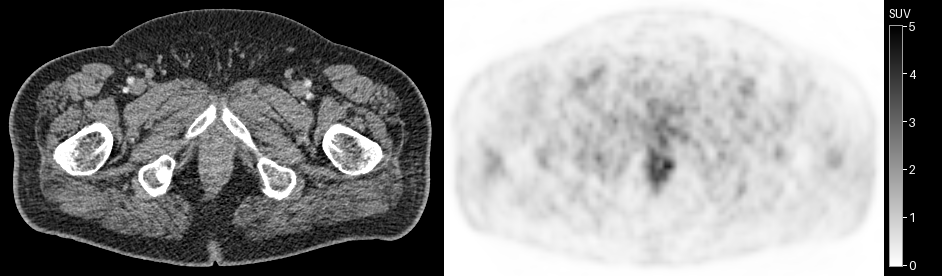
18F-FDG PET/CT, axial slice; left: CT; right: PET, darker meaning more uptake.
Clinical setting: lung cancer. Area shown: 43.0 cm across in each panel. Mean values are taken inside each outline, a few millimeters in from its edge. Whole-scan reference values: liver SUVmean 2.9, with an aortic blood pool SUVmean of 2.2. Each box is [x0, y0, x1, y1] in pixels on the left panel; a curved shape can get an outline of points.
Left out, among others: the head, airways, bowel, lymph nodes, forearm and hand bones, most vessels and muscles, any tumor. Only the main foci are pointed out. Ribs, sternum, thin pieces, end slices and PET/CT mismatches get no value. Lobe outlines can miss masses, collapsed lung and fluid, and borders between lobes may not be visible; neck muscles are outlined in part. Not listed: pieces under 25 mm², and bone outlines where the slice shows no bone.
The slice passes through the pelvis.
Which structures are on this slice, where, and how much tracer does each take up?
Left gluteus maximus [236, 179, 395, 237]: SUVmean 0.6. Right gluteus maximus [48, 179, 187, 237]: SUVmean 0.6. Left iliopsoas [321, 99, 344, 126]: SUVmean 0.9. Right iliopsoas [91, 97, 116, 124]: SUVmean 0.7. The left ischium and pubic bone are at outline 223,106 227,106 247,129 261,156 293,170 296,181 284,198 269,197 263,191 265,182 258,171 257,155 243,145 223,122, SUVmean 1.0. Right ischium, [139, 155, 174, 197], SUVmean 1.0. Right pubic bone [185, 104, 214, 138]: SUVmean 1.8. Left femur, [322, 124, 383, 175], SUVmean 0.7. Right femur, [53, 123, 113, 175], SUVmean 0.7.